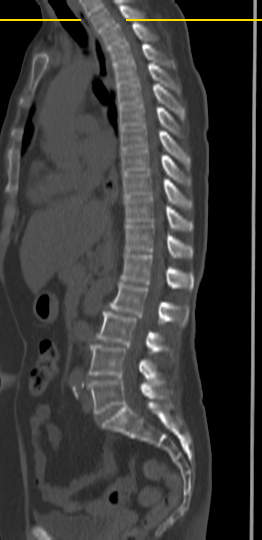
The yellow line on this side view shows where the following axial slice lies.
The line runs through the body of T2.
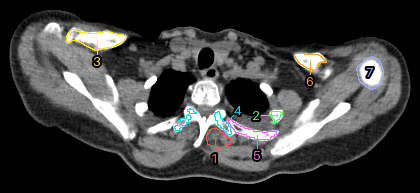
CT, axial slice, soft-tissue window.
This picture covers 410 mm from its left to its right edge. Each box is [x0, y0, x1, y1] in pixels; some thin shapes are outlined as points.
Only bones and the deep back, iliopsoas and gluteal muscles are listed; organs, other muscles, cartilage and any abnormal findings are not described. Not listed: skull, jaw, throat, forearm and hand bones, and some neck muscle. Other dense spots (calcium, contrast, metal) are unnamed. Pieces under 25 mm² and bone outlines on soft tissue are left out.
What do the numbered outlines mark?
1: left deep back muscles
2: left 2nd rib
3: right clavicle
4: T3 vertebra
5: left 3rd rib
6: left clavicle
7: left humerus
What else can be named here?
T2 vertebra: [192, 80, 219, 104] and [186, 108, 214, 145]
Left 1st rib: [260, 83, 271, 94]
Right 1st rib: [144, 77, 156, 87]
Right 2nd rib: [137, 103, 147, 114]
Right 3rd rib: [149, 120, 175, 132]
Left scapula: outline 319,92 318,105 312,113 315,120 328,114 340,102 350,106 325,123 310,139 283,154 274,154 272,148 277,132 301,127 302,124 296,122 297,110 306,109 and outline 329,63 335,65 335,74 346,80 352,86 351,89 343,87 332,78 325,79 323,77 322,71
Right scapula: outline 64,71 76,75 93,94 98,87 111,97 114,89 108,86 108,74 116,84 115,90 120,93 116,111 133,134 124,137 84,94 68,82 and [39, 24, 65, 49]
Right deep back muscles: [172, 123, 197, 145]